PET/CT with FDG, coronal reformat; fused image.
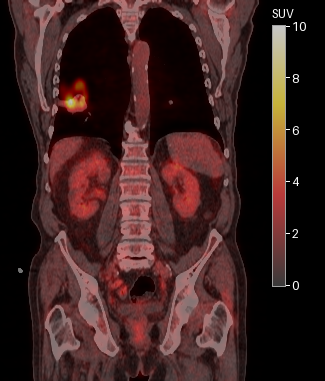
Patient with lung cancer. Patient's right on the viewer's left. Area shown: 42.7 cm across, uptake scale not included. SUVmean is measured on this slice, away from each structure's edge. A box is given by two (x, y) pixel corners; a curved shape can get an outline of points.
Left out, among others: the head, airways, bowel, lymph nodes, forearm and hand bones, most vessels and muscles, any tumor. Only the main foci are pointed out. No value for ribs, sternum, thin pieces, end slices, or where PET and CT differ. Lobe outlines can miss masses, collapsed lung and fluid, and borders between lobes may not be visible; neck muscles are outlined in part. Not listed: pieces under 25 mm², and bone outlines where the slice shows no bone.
The plane lies in the back part of the trunk.
Anatomy and uptake:
Left kidney: (162, 163)-(199, 217); mean SUV 3.1
Right kidney: (68, 156)-(109, 219); mean SUV 2.8
Liver: (50, 137)-(81, 179); mean SUV 2.1
Lower lobe of the left lung: (148, 45)-(221, 151); mean SUV 0.4
Lower lobe of the right lung: (50, 54)-(129, 157); mean SUV 0.5
Upper lobe of the left lung: (139, 9)-(197, 55); mean SUV 0.3
Upper lobe of the right lung: (60, 8)-(126, 78); mean SUV 0.4
Spleen: (165, 131)-(223, 175); mean SUV 1.9
Aorta: (132, 41)-(150, 125); mean SUV 1.7
Left iliac artery: (166, 265)-(170, 275)
Left iliac vein: (156, 261)-(167, 277); mean SUV 2.2
Right iliac vein: (108, 263)-(113, 275)
Left gluteus medius: (208, 242)-(232, 297); mean SUV 1.3
Right gluteus medius: (40, 244)-(63, 311); mean SUV 1.1
Left gluteus minimus: (194, 263)-(209, 301); mean SUV 1.1
Right gluteus minimus: (62, 259)-(80, 303); mean SUV 1.0
Left psoas muscle: (151, 169)-(172, 243); mean SUV 1.1
Left iliopsoas muscle: outline (204, 238) (207, 238) (204, 252) (195, 259) (193, 264) (177, 273) (174, 267) (177, 261); mean SUV 1.0
Right psoas muscle: (98, 173)-(117, 247); mean SUV 0.9
Right iliopsoas muscle: outline (69, 244) (74, 250) (83, 253) (88, 261) (98, 265) (93, 275) (76, 264) (76, 261) (71, 256); mean SUV 0.9
Left iliac bone, acetabulum and ischium: outline (212, 229) (215, 229) (221, 239) (209, 253) (195, 276) (193, 292) (197, 297) (197, 303) (190, 310) (186, 322) (179, 328) (179, 341) (176, 348) (168, 354) (163, 354) (160, 350) (160, 345) (165, 339) (176, 290) (176, 278) (180, 272) (193, 265) (205, 252) (208, 245) (208, 236); mean SUV 1.3
Right iliac bone, acetabulum and ischium: outline (59, 231) (64, 231) (65, 233) (68, 254) (72, 257) (72, 260) (75, 261) (78, 267) (92, 276) (96, 282) (97, 294) (103, 308) (109, 333) (117, 347) (117, 352) (113, 356) (102, 352) (94, 341) (95, 328) (88, 324) (88, 321) (85, 320) (80, 312) (78, 304) (81, 297) (81, 287) (73, 268) (60, 249) (59, 242) (55, 241) (55, 236) (59, 234); mean SUV 1.2
Sacrum: (119, 259)-(148, 269); mean SUV 1.6
Right clavicle: (63, 0)-(72, 1)
Left femur: (196, 302)-(231, 356) and (188, 308)-(194, 314); mean SUV 0.9
Right femur: (44, 306)-(78, 361); mean SUV 0.8
Left humerus: (207, 0)-(233, 12); mean SUV 1.1
Right humerus: (29, 0)-(40, 8)
Left scapula: outline (208, 9) (216, 13) (225, 13) (228, 24) (229, 44) (226, 51) (220, 93) (217, 97) (215, 92) (222, 74) (222, 49) (218, 39) (215, 37) (213, 26) (208, 16) and (193, 0)-(198, 5); mean SUV 1.2
Right scapula: outline (56, 0) (62, 0) (63, 5) (60, 10) (54, 11) (45, 24) (40, 51) (40, 85) (43, 98) (48, 107) (47, 110) (43, 110) (38, 95) (37, 75) (35, 72) (35, 47) (40, 26) (39, 19) (35, 16) (34, 11) (44, 4) (54, 6); mean SUV 1.1
Vertebrae (parts of 11 levels): (110, 0)-(153, 10) and (120, 13)-(138, 25) and (124, 26)-(136, 38) and (125, 122)-(129, 127) and (125, 126)-(141, 140) and (123, 143)-(147, 159) and (119, 163)-(150, 179) and (119, 182)-(150, 200) and (120, 203)-(150, 219) and (120, 221)-(150, 237) and (116, 242)-(152, 258); mean SUV 2.0
Right ribs: (98, 0)-(108, 5) and (116, 9)-(120, 16) and (77, 15)-(84, 22) and (63, 34)-(67, 42) and (57, 49)-(61, 59) and (55, 64)-(58, 70) and (53, 75)-(58, 83) and (53, 88)-(58, 97) and (52, 105)-(56, 115) and (49, 126)-(53, 138) and (43, 152)-(47, 162) and (45, 182)-(49, 190)
Left ribs: (153, 0)-(160, 1) and (139, 11)-(143, 18) and (172, 11)-(181, 18) and (189, 24)-(195, 31) and (196, 38)-(200, 46) and (199, 51)-(204, 57) and (202, 64)-(207, 72) and (204, 79)-(209, 87) and (208, 96)-(212, 106) and (213, 118)-(218, 129) and (224, 148)-(227, 157) and (224, 178)-(227, 185)
Increased uptake in or close to the left kidney lies at (174, 165)-(180, 168) and (187, 197)-(188, 200); brightest of these: SUV up to 4.2 here. On PET there is increased uptake at (81, 205)-(84, 207), in or next to the right kidney (SUV up to 4.2 here).
A focus of increased uptake lies in the right lung field, in or next to the lower lobe of the right lung, at (63, 81)-(86, 110); SUV up to 9.6 here.